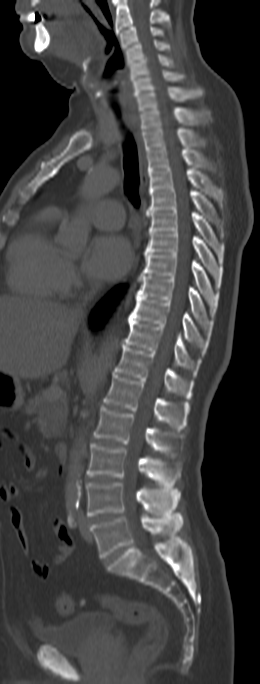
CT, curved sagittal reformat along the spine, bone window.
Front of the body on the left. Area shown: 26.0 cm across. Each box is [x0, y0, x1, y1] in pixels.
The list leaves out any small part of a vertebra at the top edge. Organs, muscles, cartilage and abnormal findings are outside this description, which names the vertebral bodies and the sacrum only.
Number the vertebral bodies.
C2 at [114, 0, 132, 32] (only partly shown). The C3 vertebra is at [120, 29, 136, 44]. The C4 vertebra is at [126, 45, 142, 60]. C5: [131, 60, 147, 74]. C6: [134, 78, 150, 91]. The C7 vertebra is at [139, 93, 155, 107]. T1 at [142, 111, 160, 128]. The T2 vertebra is at [143, 132, 163, 146]. The T3 vertebra is at [148, 150, 168, 167]. T4: [150, 171, 172, 188]. T5: [152, 189, 175, 209]. T6: [152, 213, 177, 230]. T7 at [150, 234, 177, 251]. T8: [148, 255, 175, 275]. T9 at [142, 276, 174, 299]. T10: [134, 297, 169, 323]. The T11 vertebra is at [128, 323, 161, 349]. T12 at [119, 349, 151, 378]. The L1 vertebra is at [106, 378, 142, 408]. The L2 vertebra is at [95, 411, 132, 441]. L3 at [89, 446, 125, 476]. L4 at [87, 483, 122, 514]. L5: [92, 519, 130, 554]. The sacrum and coccyx are at [107, 540, 200, 674].